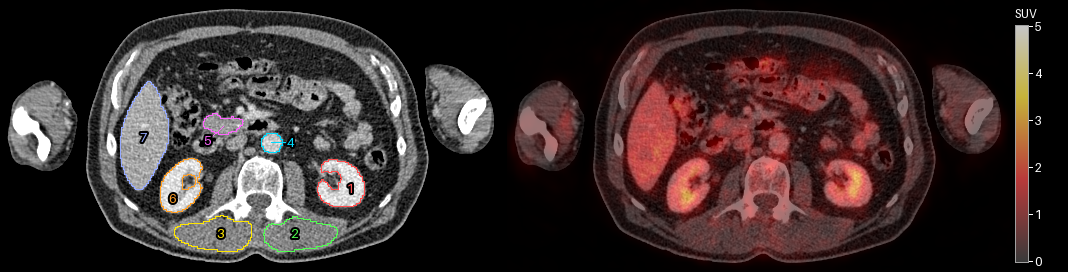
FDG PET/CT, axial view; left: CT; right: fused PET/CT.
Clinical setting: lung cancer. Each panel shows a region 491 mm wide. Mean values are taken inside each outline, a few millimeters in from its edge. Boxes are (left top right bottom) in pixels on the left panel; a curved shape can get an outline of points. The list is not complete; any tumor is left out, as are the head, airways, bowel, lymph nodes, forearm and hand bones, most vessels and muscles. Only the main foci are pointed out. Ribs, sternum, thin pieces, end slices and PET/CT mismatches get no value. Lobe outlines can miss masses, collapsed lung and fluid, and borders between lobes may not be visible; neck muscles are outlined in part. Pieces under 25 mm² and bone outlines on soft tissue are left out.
Abdomen.
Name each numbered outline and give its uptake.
1: left kidney, SUVmean 2.0
2: left deep back muscles, SUVmean 0.5
3: right deep back muscles, SUVmean 0.5
4: aorta, SUVmean 1.1
5: pancreas, SUVmean 1.1
6: right kidney, SUVmean 2.0
7: liver, SUVmean 1.6
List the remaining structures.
Inferior vena cava: (226 133 247 149); SUVmean 1.2
Left psoas: (284 161 303 203); SUVmean 0.6
Right psoas: (214 167 231 202); SUVmean 0.5
Left humerus: (458 99 485 133); SUVmean 0.4
Right humerus: (13 108 49 159); SUVmean 0.6
Vertebrae (parts of two levels): outline 252,158 268,159 277,164 282,179 280,198 296,212 284,211 277,222 274,213 266,209 271,205 272,196 257,191 245,196 250,209 244,209 239,217 235,218 231,209 221,209 208,217 237,197 238,176 244,162 and (268 212 273 218); SUVmean 1.1
Right ribs: (112 81 116 106) and (107 133 116 154) and (124 198 136 209)
Left ribs: (391 96 399 114) and (397 136 405 152) and (380 195 390 206)